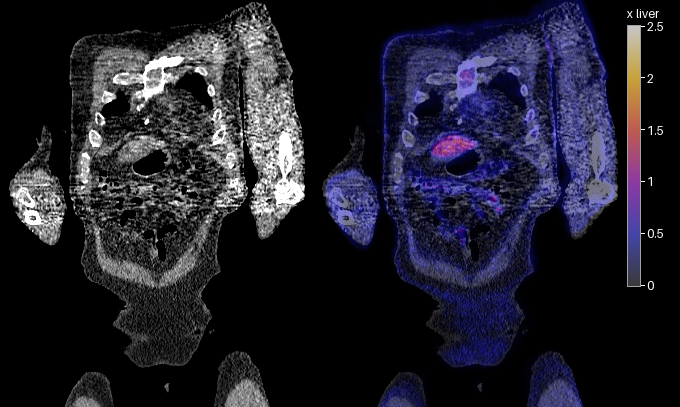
FDG PET/CT, coronal reformat; CT on the left, PET fused with CT on the right.
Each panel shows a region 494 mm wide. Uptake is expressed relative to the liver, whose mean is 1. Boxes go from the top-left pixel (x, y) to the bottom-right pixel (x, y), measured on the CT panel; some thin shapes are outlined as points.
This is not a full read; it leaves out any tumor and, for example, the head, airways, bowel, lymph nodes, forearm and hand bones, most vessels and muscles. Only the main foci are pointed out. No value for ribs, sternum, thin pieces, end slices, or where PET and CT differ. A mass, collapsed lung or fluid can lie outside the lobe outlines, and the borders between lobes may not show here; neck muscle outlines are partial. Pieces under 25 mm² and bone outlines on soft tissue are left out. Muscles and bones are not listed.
The plane lies in the front part of the trunk.
On this slice:
Liver: (117, 138) to (163, 164); mean uptake on this slice 0.9 times the whole liver's mean
Right middle lobe: (103, 102) to (127, 116)
Left upper lobe: (176, 78) to (210, 109)
Stomach: (130, 149) to (169, 178); mean uptake 0.1 times the liver's